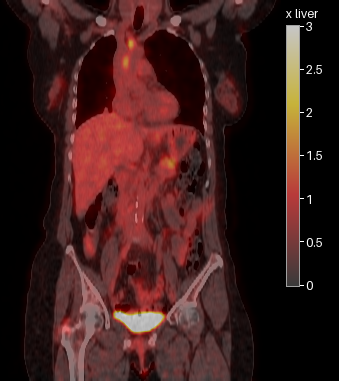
PET/CT with FDG, coronal view; PET fused with CT.
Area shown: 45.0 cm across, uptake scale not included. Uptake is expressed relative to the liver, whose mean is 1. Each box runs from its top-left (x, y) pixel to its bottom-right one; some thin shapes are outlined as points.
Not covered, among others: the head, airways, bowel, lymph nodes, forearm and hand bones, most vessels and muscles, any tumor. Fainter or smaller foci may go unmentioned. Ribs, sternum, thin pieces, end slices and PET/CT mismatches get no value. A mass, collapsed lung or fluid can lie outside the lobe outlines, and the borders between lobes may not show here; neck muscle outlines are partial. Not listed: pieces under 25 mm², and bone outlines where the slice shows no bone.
The plane lies in the middle of the trunk.
Bladder, (120, 315) to (161, 330), peak above the display maximum of 3 x liver. Liver (73, 112) to (170, 221): here 1.0 times the whole liver's mean. The lower lobe of the left lung is at (175, 103) to (203, 133), about 0.2 x liver. Lower lobe of the right lung: (76, 116) to (83, 124). The middle lobe of the right lung is at (77, 84) to (114, 121), about 0.3 x liver. Upper lobe of the left lung (145, 31) to (204, 111): about 0.2 x liver. The upper lobe of the right lung is at (78, 34) to (115, 93), about 0.3 x liver. The pancreas is at (157, 159) to (175, 177), about 1.0 x liver. Stomach with its contents, (164, 125) to (194, 161) and (151, 137) to (159, 143), about 0.7 x liver. Left lobe of the thyroid at (143, 3) to (149, 24). Right lobe of the thyroid at (129, 3) to (134, 24). Heart muscle at outline (154, 91) (168, 91) (178, 100) (178, 115) (172, 121) (148, 121) (143, 115) (143, 109) (145, 109) (148, 115) (154, 116) (155, 119) (168, 119) (175, 111) (175, 106) (170, 96) (165, 96) (164, 93) (154, 93). Right atrium, (113, 87) to (139, 118), about 0.8 x liver. The left ventricle is at (141, 94) to (174, 118), about 0.8 x liver. Aorta (123, 47) to (144, 93) and (135, 172) to (145, 221): about 0.8 x liver. Left iliac artery: outline (140, 222) (142, 222) (146, 230) (148, 231) (153, 246) (151, 246) (149, 240) (147, 239) (143, 231) (140, 230). The right iliac artery is at (111, 256) to (121, 283) and (125, 240) to (130, 252). Left common iliac vein: (134, 228) to (148, 246). The left external iliac or femoral vein is at (168, 290) to (172, 302). Right iliac vein at outline (127, 228) (131, 228) (131, 233) (128, 237) (126, 246) (124, 247) (125, 252) (122, 258) (120, 253) (124, 243) (124, 234) and (108, 284) to (112, 296). IVC at (125, 203) to (134, 224). Pulmonary artery, (136, 62) to (150, 77), about 0.8 x liver. The left gluteus medius is at (213, 272) to (225, 311), about 0.2 x liver. The right gluteus medius is at (54, 256) to (72, 327), about 0.3 x liver. Left gluteus minimus (201, 275) to (213, 314): about 0.2 x liver. Right gluteus minimus at (67, 272) to (82, 324). Left iliopsoas muscle outline (162, 256) (170, 256) (175, 274) (181, 284) (191, 275) (196, 275) (180, 299) (174, 299) (163, 268) and (190, 331) to (199, 343): about 0.3 x liver. Right iliopsoas muscle, (81, 237) to (118, 296), about 0.4 x liver. Left iliac bone and acetabulum, outline (214, 253) (220, 256) (222, 262) (220, 268) (218, 264) (217, 268) (210, 271) (205, 278) (195, 297) (196, 305) (186, 305) (185, 308) (181, 309) (177, 324) (169, 324) (166, 321) (168, 312) (171, 311) (175, 303) (178, 303) (185, 296) (196, 278) (202, 274), about 0.4 x liver. The left pubis is at (147, 334) to (156, 346). The right iliac bone and acetabulum are at outline (67, 247) (72, 247) (80, 268) (97, 290) (108, 315) (109, 327) (105, 327) (105, 319) (100, 318) (96, 311) (80, 311) (80, 306) (83, 302) (82, 284) (75, 262) (66, 252), about 0.5 x liver. The right pubis is at (123, 337) to (130, 349). Left clavicle: (171, 16) to (180, 24). The right clavicle is at (97, 19) to (104, 24). Left femur, (179, 306) to (198, 327), about 0.2 x liver. Right femur (61, 309) to (102, 380): about 0.3 x liver. The left humerus is at (236, 0) to (243, 2). Right humerus: (41, 0) to (48, 2). Right ribs at (105, 31) to (112, 36) and (90, 44) to (93, 49) and (79, 59) to (82, 65) and (75, 72) to (77, 80) and (74, 87) to (76, 93) and (72, 100) to (76, 108) and (72, 116) to (75, 124) and (70, 134) to (73, 143) and (69, 150) to (71, 158) and (68, 175) to (70, 180). Left ribs: (168, 31) to (176, 36) and (189, 44) to (192, 49) and (199, 59) to (202, 68) and (203, 75) to (206, 80) and (205, 91) to (208, 99) and (203, 106) to (206, 115) and (203, 122) to (206, 130) and (206, 137) to (208, 146) and (209, 159) to (210, 165).
Focal uptake in the chest, near the midline, next to the aorta, at (128, 41) to (133, 49): up to 1.9 x liver. Focal uptake in the chest, right of the midline, next to the aorta, at (123, 56) to (126, 68): up to 1.7 x liver.